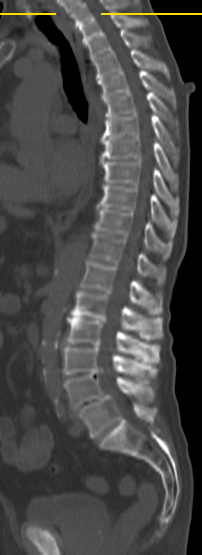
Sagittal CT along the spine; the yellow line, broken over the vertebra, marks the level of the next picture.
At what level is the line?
The slice is at T1.
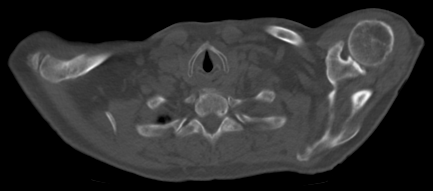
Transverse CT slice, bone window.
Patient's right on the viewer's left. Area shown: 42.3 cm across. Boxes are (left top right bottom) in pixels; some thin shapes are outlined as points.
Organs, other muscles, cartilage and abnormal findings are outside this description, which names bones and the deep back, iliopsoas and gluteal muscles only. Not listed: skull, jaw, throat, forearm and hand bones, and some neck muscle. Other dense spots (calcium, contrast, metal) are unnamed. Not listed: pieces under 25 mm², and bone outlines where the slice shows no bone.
| Structure | Location |
|---|---|
| T1 vertebra | (195 94 227 115) |
| part of T2 | outline 225,117 240,123 243,129 222,132 214,142 201,132 178,135 181,128 193,119 197,119 208,134 214,134 |
| left 1st rib | (255 89 274 101) and (231 99 240 106) |
| left 2nd rib | outline 233,111 258,119 262,117 284,117 286,119 280,127 270,129 263,121 241,121 233,115 |
| right 1st rib | (147 96 165 109) and (186 97 193 101) |
| right 2nd rib | (136 117 186 136) |
| left clavicle | (265 26 303 46) |
| right clavicle | (39 53 110 81) |
| left humerus | (347 19 394 66) |
| left scapula | outline 340,40 344,42 340,56 345,59 349,55 365,69 364,75 339,83 336,98 342,109 349,111 348,98 353,91 372,90 361,109 361,128 342,143 331,147 318,146 308,159 301,160 297,156 298,149 319,140 327,127 326,102 334,89 326,72 327,48 |
| right scapula | (28 53 41 71) and (104 113 116 129) |
| left deep back muscles | (218 134 249 159) |
| right deep back muscles | (176 134 207 161) |